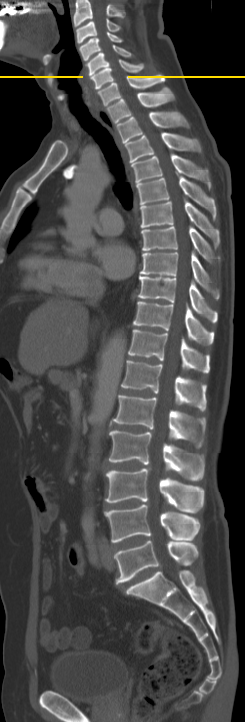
The yellow line on this side view shows where the following axial slice lies.
The line crosses the C6 vertebral body.
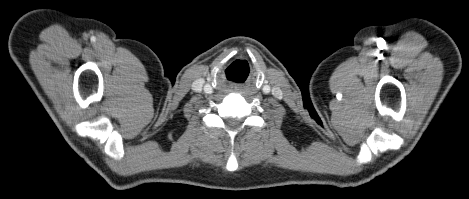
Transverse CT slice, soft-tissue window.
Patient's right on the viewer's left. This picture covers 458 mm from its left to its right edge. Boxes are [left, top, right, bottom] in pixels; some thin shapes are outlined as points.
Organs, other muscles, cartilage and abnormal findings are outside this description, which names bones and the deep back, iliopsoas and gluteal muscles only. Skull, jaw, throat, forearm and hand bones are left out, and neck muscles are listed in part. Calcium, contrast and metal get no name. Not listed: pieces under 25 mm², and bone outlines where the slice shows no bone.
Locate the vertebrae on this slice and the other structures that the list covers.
| Structure | Location |
|---|---|
| C6 vertebra | [210, 94, 262, 116] and [200, 108, 209, 112] and [209, 124, 219, 126] |
| part of C7 | [203, 114, 222, 124] and [246, 116, 263, 126] and [227, 156, 237, 169] and [229, 131, 234, 136] |
| left clavicle | [357, 143, 370, 162] |
| right clavicle | [105, 131, 123, 157] |
| left humerus | [375, 75, 405, 121] |
| right humerus | [73, 61, 102, 108] |
| left scapula | [367, 127, 402, 153] |
| right scapula | [75, 117, 111, 142] |
| left deep back muscles (part) | [240, 133, 268, 161] |
| right deep back muscles (part) | [195, 133, 223, 158] |